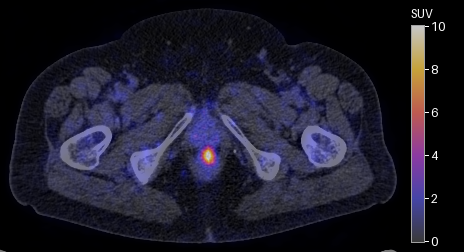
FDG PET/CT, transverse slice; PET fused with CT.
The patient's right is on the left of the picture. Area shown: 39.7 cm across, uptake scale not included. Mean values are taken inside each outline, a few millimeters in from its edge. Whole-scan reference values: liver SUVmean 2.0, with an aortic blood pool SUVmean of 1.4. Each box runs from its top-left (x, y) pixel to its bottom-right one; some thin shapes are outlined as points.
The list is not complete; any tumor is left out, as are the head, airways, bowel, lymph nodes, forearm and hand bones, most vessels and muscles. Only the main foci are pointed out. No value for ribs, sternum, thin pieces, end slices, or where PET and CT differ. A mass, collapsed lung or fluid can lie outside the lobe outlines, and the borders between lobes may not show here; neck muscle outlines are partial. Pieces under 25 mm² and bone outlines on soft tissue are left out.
The slice passes through the pelvis.
Outlined structures:
- Left gluteus maximus: (240, 161) to (368, 218); mean SUV 0.3
- Right gluteus maximus: (49, 167) to (177, 221); mean SUV 0.4
- Left iliopsoas muscle: (303, 110) to (317, 124)
- Right iliopsoas muscle: (89, 102) to (113, 123); mean SUV 0.7
- Left ischiopubic ramus and ischium: outline (218, 113) (228, 116) (257, 150) (279, 156) (279, 166) (273, 178) (266, 180) (257, 174) (251, 158); mean SUV 0.9
- Right ischiopubic ramus and ischium: outline (186, 113) (193, 113) (190, 121) (165, 148) (148, 180) (141, 183) (132, 167) (131, 156) (162, 144); mean SUV 1.2
- Left femur: (301, 125) to (346, 167); mean SUV 1.2
- Right femur: (60, 125) to (111, 169); mean SUV 1.0
There is also increased uptake at (201, 146) to (214, 164) (peak above the display maximum of SUV 10).